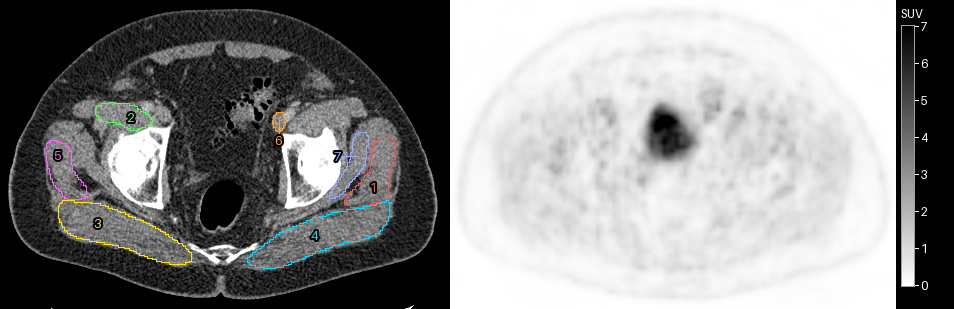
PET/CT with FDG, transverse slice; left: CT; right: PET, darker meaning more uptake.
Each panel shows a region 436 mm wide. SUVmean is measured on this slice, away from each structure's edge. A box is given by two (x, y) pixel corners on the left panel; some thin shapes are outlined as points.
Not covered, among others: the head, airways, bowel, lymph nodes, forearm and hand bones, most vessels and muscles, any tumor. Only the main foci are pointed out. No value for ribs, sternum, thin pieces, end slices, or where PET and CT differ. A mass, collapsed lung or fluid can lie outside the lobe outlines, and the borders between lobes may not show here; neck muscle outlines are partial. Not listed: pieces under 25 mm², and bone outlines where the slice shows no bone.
Pelvis.
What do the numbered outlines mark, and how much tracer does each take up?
1: left gluteus medius, SUVmean about 0.9
2: right iliopsoas, SUVmean about 1.0
3: right gluteus maximus, SUVmean about 0.8
4: left gluteus maximus, SUVmean about 0.7
5: right gluteus medius, SUVmean about 1.0
6: left external iliac or femoral vein
7: left gluteus minimus, SUVmean about 1.0
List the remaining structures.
Left external iliac or femoral artery: (284, 106)-(295, 121)
Right external iliac or femoral artery: (141, 102)-(152, 111)
Right external iliac or femoral vein: (153, 106)-(171, 122)
Right gluteus minimus: outline (87, 148) (101, 170) (108, 175) (117, 193) (102, 187) (82, 168) (81, 163); SUVmean about 1.0
Left iliopsoas: (290, 100)-(359, 131); SUVmean about 1.1
Left ilium and acetabulum: (281, 128)-(340, 208); SUVmean about 0.9
Right ilium and acetabulum: (110, 126)-(169, 208); SUVmean about 0.9
Sacrum: (189, 243)-(255, 262); SUVmean about 0.6
Right femur: (118, 150)-(142, 174)
There is also increased uptake at (199, 108)-(241, 157) (peak over SUV 7, where the scale ends).